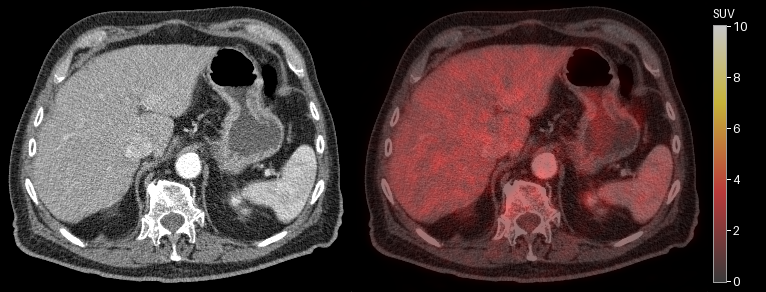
[18F]FDG PET/CT, axial view; CT on the left, PET fused with CT on the right.
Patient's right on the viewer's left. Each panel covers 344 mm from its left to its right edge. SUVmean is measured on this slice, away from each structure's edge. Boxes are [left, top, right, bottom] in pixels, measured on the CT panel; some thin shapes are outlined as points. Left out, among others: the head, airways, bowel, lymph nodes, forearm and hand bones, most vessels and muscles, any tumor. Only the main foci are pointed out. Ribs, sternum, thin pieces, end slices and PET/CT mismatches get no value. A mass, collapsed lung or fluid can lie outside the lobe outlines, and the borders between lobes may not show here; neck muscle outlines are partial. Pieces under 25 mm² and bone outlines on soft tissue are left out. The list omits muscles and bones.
Abdominal level.
[{"structure": "left kidney", "location": "[229, 193, 248, 213]"}, {"structure": "liver", "location": "[34, 44, 218, 221]", "uptake": "mean SUV 2.4"}, {"structure": "spleen", "location": "[243, 145, 316, 221]", "uptake": "mean SUV 1.9, below the liver"}, {"structure": "stomach with its contents", "location": "[205, 47, 282, 172]", "uptake": "mean SUV 1.3, below the liver"}, {"structure": "aorta", "location": "[175, 153, 201, 178]", "uptake": "mean SUV 2.3, similar to the liver"}, {"structure": "IVC", "location": "[125, 138, 153, 161]", "uptake": "mean SUV 2.6, similar to the liver"}, {"structure": "portal or splenic vein", "location": "[265, 168, 273, 173]"}]